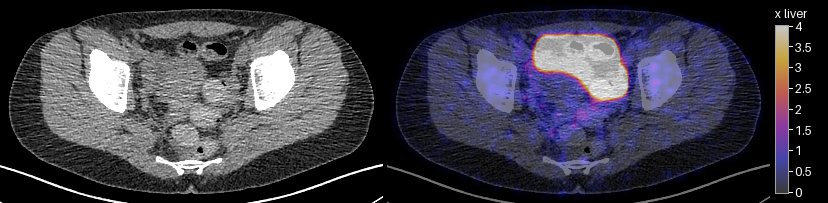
PET/CT with FDG, transverse slice; left: CT; right: fused PET/CT.
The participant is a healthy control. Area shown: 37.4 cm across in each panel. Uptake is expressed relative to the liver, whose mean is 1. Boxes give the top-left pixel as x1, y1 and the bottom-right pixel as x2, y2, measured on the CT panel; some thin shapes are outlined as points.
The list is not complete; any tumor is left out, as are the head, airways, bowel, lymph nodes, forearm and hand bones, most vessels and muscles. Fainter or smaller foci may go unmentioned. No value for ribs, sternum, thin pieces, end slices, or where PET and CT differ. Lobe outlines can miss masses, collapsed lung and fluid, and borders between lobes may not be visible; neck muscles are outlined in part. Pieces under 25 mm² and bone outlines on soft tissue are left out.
Pelvis.
Outlined structures:
Left external iliac or femoral artery: x1=246 y1=38 x2=254 y2=46
Right external iliac or femoral artery: x1=122 y1=38 x2=130 y2=46
Left external iliac or femoral vein: x1=235 y1=44 x2=248 y2=66
Right external iliac or femoral vein: x1=129 y1=44 x2=142 y2=60
Left gluteus maximus: outline 336,96 335,117 321,131 276,147 244,166 229,167 226,164 229,153 262,128 304,118; about 0.2 x liver
Right gluteus maximus: outline 46,108 136,139 161,165 161,174 143,171 119,155 63,137 49,124; about 0.2 x liver
Left gluteus medius: x1=285 y1=42 x2=342 y2=117; about 0.3 x liver
Right gluteus medius: x1=42 y1=44 x2=85 y2=117; about 0.3 x liver
Left gluteus minimus: x1=285 y1=45 x2=311 y2=104; about 0.3 x liver
Right gluteus minimus: outline 69,50 76,51 79,69 102,107 86,101 69,80 65,64; about 0.4 x liver
Left iliopsoas muscle: x1=252 y1=27 x2=292 y2=54; about 0.3 x liver
Right iliopsoas muscle: x1=85 y1=30 x2=130 y2=61; about 0.3 x liver
Left iliac bone and acetabulum: x1=251 y1=50 x2=295 y2=109; about 0.6 x liver
Right iliac bone and acetabulum: x1=89 y1=48 x2=128 y2=112; about 0.6 x liver
Sacrum: outline 157,156 169,162 188,159 207,162 219,158 221,161 209,163 202,168 201,172 197,172 198,167 183,167 184,171 179,174 170,164 155,160
Further areas of uptake in the abdomen or pelvis: x1=145 y1=33 x2=241 y2=100; peak above the display maximum of 4 x liver.